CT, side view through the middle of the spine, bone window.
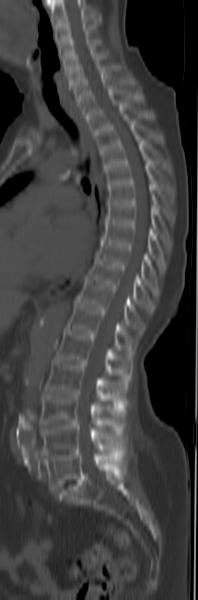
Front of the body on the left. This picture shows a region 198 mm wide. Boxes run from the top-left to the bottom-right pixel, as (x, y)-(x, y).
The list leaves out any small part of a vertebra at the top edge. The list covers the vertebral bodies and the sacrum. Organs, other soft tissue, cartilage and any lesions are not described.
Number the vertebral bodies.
C2 at (50, 0)-(68, 29) (cut by the top edge). C3: (55, 25)-(70, 39). C4 at (59, 40)-(74, 55). C5: (64, 55)-(79, 69). The C6 vertebra is at (68, 70)-(83, 84). C7: (74, 84)-(89, 96). T1: (80, 100)-(100, 114). T2: (89, 115)-(109, 134). T3: (96, 133)-(117, 149). T4: (102, 150)-(126, 166). T5: (107, 165)-(131, 184). The T6 vertebra is at (109, 190)-(134, 204). T7 at (108, 205)-(136, 224). The T8 vertebra is at (105, 225)-(133, 244). The T9 vertebra is at (98, 245)-(129, 264). The T10 vertebra is at (90, 264)-(122, 284). T11 at (80, 284)-(113, 309). The T12 vertebra is at (70, 309)-(100, 334). L1: (57, 333)-(92, 360). L2: (48, 365)-(82, 394). L3 at (41, 398)-(77, 424). L4 at (43, 430)-(79, 450). L5 at (47, 455)-(81, 484). The sacrum and coccyx are at (60, 475)-(160, 589).